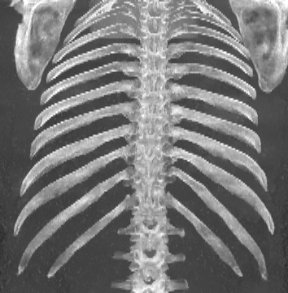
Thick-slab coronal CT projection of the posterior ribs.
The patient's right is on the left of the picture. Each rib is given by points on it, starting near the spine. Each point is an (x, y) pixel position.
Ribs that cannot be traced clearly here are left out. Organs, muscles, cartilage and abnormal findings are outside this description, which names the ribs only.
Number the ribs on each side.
Right 2nd rib: (127, 1) (83, 17)
Right 3rd rib: (126, 10) (83, 27)
Right 4th rib: (124, 28) (104, 32) (83, 39)
Right 5th rib: (124, 47) (103, 50) (83, 57)
Right 6th rib: (124, 67) (103, 69) (82, 77)
Right 7th rib: (123, 86) (102, 90) (81, 99)
Right 8th rib: (122, 109) (101, 113) (79, 121)
Right 9th rib: (121, 131) (99, 139) (78, 148)
Right 10th rib: (120, 152) (98, 163) (78, 176)
Right 11th rib: (119, 176) (99, 190) (78, 207)
Right 12th rib: (120, 208) (99, 225) (78, 243)
Left 2nd rib: (185, 4)
Left 3rd rib: (184, 13)
Left 4th rib: (183, 29) (204, 31) (224, 38)
Left 5th rib: (183, 47) (204, 49) (224, 54)
Left 6th rib: (182, 69) (203, 69) (224, 76)
Left 7th rib: (181, 91) (202, 95) (222, 101)
Left 8th rib: (180, 113) (200, 117) (221, 125)
Left 9th rib: (179, 133) (199, 139) (220, 149)
Left 10th rib: (178, 153) (198, 162) (219, 175)
Left 11th rib: (178, 172) (199, 189) (220, 210)
Left 12th rib: (178, 205) (199, 226) (220, 248)